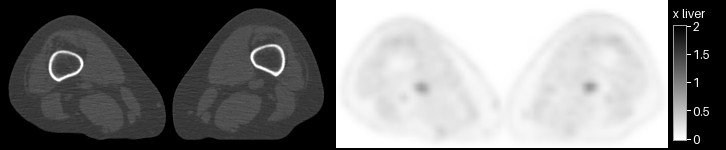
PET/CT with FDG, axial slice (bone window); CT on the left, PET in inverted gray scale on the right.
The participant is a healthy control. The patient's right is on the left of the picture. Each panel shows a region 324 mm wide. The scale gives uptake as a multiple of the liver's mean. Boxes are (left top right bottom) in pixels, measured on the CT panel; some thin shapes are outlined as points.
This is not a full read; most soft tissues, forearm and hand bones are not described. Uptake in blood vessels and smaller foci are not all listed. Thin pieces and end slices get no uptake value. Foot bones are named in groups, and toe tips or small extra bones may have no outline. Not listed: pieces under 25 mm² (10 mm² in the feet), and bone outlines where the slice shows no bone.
The slice passes through the thighs.
Structures:
Left femur: (250 43 285 76); mean uptake 0.1 times the liver's
Right femur: (48 50 83 81); mean uptake 0.1 times the liver's